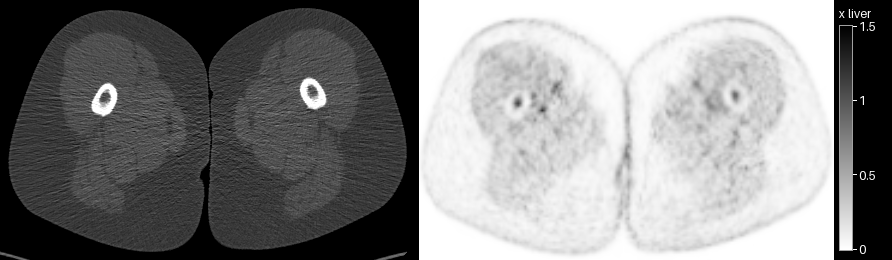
[18F]FDG PET/CT, axial view (bone window); left: CT; right: PET, darker meaning more uptake.
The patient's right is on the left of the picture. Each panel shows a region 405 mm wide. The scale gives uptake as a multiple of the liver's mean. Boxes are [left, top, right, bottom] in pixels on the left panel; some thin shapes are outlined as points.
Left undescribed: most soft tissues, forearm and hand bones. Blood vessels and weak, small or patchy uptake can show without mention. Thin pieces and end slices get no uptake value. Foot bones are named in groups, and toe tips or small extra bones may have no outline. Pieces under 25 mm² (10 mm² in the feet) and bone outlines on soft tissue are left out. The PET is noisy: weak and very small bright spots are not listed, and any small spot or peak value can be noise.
Thigh level.
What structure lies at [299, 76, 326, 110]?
Left femur, mean uptake 0.3 times the liver's.
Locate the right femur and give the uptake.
At [90, 82, 117, 117]; mean uptake 0.3 times the liver's.
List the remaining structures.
Left gluteus maximus: [293, 147, 340, 212]; mean uptake 0.2 times the liver's
Right gluteus maximus: [77, 151, 119, 207]; mean uptake 0.2 times the liver's